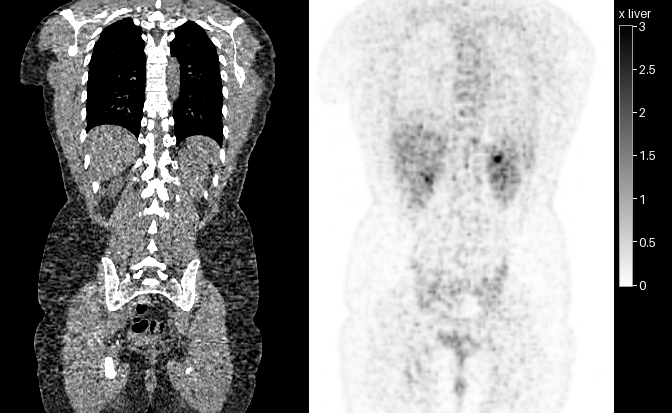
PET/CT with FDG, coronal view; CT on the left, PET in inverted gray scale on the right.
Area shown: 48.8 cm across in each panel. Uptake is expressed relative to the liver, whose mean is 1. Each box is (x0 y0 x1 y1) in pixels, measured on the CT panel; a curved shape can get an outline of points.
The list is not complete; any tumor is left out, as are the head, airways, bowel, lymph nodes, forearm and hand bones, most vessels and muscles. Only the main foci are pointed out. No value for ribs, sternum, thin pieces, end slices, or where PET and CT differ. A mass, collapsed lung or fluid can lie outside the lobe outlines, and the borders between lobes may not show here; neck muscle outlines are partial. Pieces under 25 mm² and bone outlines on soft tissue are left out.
The plane lies in the back part of the trunk.
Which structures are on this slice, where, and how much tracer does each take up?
Structures:
Left kidney: (184 154 207 195); about 1.5 x liver
Right kidney: (110 183 116 192)
Liver: (88 126 137 182); mean uptake on this slice 1.0 times the whole liver's mean
Lower lobe of the left lung: (171 53 222 145); about 0.4 x liver
Lower lobe of the right lung: (86 56 144 137); about 0.4 x liver
Upper lobe of the left lung: (171 23 218 63); about 0.4 x liver
Upper lobe of the right lung: (89 19 144 66); about 0.3 x liver
Spleen: (185 138 218 166); about 0.8 x liver
Aorta: (168 60 179 100); about 0.7 x liver
Left paraspinal muscles: (158 199 194 266) and (162 0 178 17) and (173 192 175 195); about 0.3 x liver
Right paraspinal muscles: (107 192 148 267) and (135 0 153 17); about 0.3 x liver
Left gluteus maximus: (170 284 230 411); about 0.2 x liver
Right gluteus maximus: (64 281 124 412); about 0.2 x liver
Left gluteus medius: (196 269 208 295); about 0.2 x liver
Right gluteus medius: (96 265 104 298)
Left iliac bone: (178 259 198 309); about 0.8 x liver
Left ischium: (185 368 189 374)
Right iliac bone: (101 258 120 309); about 0.7 x liver
Right ischium: (104 356 114 377); about 0.7 x liver
Sacrum: (118 274 181 305) and (157 271 166 279) and (134 271 142 279); about 0.8 x liver
Left scapula: outline 235,18 241,19 241,22 235,26 232,32 235,48 235,61 237,65 241,67 243,73 243,80 240,85 235,77 234,44 231,37 227,31 223,30 217,25 211,24 210,22 212,21 217,23 218,25 227,26 230,25; about 0.4 x liver
Right scapula: outline 66,9 70,10 76,21 86,21 76,32 75,55 70,55 68,52 68,48 75,40 73,26 60,14 62,10 and (97 13 104 17); about 0.4 x liver
Vertebrae (parts of 17 levels): (155 0 159 8) and (137 7 139 11) and (148 12 163 21) and (160 19 173 28) and (141 21 153 28) and (146 32 166 49) and (146 51 166 62) and (146 64 164 77) and (146 78 165 90) and (146 92 167 104) and (148 105 167 118) and (162 119 167 131) and (148 120 153 129) and (145 133 152 148) and (163 133 170 145) and (143 149 155 178) and (158 151 170 172) and outline 146,168 149,182 154,179 161,180 164,168 169,176 177,179 177,182 164,181 161,185 161,198 156,188 153,189 150,195 146,195 148,183 141,178 and (141 189 145 198) and (162 189 167 201) and (176 196 178 200) and (146 199 163 216) and (165 212 168 219) and (148 220 156 232) and (148 240 156 252) and (134 256 164 268); about 0.8 x liver
Right ribs: (106 9 128 21) and (134 19 139 24) and (91 28 100 37) and (142 35 146 40) and (87 41 93 50) and (145 48 146 53) and (84 56 89 65) and (82 72 86 84) and (82 91 86 102) and (143 103 146 110) and (82 108 84 119) and (141 117 146 125) and (81 130 84 141) and (138 135 143 143) and (85 155 88 167) and (134 158 141 167) and (92 182 97 191)
Left ribs: (175 19 185 27) and (197 21 210 30) and (167 34 173 40) and (211 38 220 47) and (167 47 169 53) and (219 56 224 65) and (221 72 225 81) and (223 88 227 97) and (223 105 225 118) and (168 117 173 125) and (223 126 227 138) and (171 136 175 144) and (220 149 223 162) and (171 161 177 169) and (213 176 217 185) and (204 192 206 197)
Increased uptake in or close to the left kidney lies at (184 155 192 163); peak above the display maximum of 3 x liver. On PET there is increased uptake at (116 176 122 182), in or next to the right kidney (up to 2.9 x liver).